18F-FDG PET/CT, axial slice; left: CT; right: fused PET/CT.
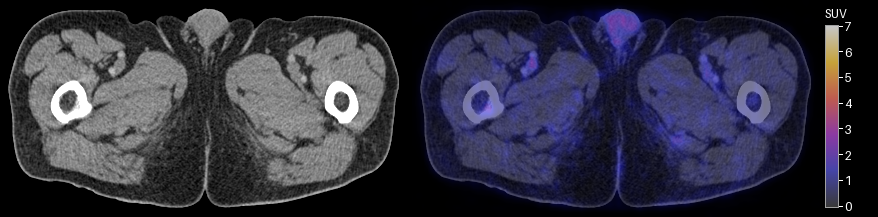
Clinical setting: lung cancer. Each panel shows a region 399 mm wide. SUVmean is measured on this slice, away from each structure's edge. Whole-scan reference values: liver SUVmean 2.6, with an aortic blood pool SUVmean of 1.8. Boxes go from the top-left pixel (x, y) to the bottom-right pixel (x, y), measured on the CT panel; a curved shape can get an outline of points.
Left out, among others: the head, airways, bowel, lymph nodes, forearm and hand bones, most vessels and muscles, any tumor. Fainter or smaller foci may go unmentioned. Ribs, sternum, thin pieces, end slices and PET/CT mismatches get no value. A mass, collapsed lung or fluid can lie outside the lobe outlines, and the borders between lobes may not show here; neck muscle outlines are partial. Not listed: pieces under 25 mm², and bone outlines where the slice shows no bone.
Level of the upper thighs, below the pelvic bones.
On this slice:
- Left gluteus maximus: (274, 133) to (351, 181); SUVmean 0.6
- Right gluteus maximus: (46, 133) to (139, 181); SUVmean 0.6
- Left femur: (325, 81) to (358, 123); SUVmean 0.8
- Right femur: (51, 80) to (91, 122); SUVmean 1.0